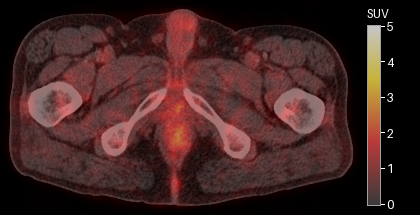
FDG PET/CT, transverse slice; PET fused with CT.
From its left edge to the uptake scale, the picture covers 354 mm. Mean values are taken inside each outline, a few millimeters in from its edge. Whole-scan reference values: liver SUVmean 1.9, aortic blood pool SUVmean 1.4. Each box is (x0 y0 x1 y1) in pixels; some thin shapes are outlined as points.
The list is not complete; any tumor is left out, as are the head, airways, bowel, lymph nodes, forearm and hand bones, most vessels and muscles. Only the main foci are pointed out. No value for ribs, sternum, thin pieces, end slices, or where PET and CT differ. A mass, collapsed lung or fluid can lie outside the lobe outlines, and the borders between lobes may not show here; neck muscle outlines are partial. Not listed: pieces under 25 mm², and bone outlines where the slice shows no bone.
The slice passes through the pelvis.
| Structure | Location | Uptake |
|---|---|---|
| left gluteus maximus | (200 134 336 190) | SUVmean about 0.4 |
| right gluteus maximus | (22 125 150 187) | SUVmean about 0.4 |
| left iliopsoas | (265 70 289 92) | SUVmean about 0.7 |
| right iliopsoas | (66 61 93 86) | SUVmean about 0.8 |
| left inferior pubic (ischiopubic) ramus and ischium | outline 183,85 201,96 225,124 232,125 249,138 249,149 244,157 233,157 226,152 220,134 186,100 | SUVmean about 1.0 |
| right inferior pubic (ischiopubic) ramus and ischium | outline 165,87 161,101 130,128 124,149 116,155 108,154 103,149 102,134 114,125 129,121 151,93 | SUVmean about 0.9 |
| left femur | (274 89 325 133) | SUVmean about 0.7 |
| right femur | (27 82 81 126) | SUVmean about 0.7 |